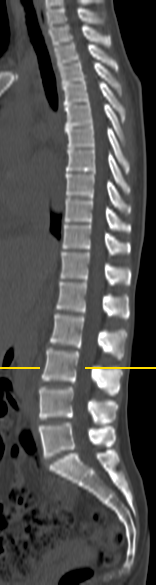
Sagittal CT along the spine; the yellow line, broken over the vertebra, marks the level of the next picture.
Level: L3.
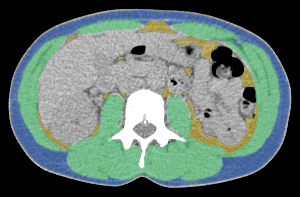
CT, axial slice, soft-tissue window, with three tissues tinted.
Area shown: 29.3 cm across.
Body composition at L3:
Green: skeletal muscle, 121 cm²
Yellow: visceral fat, 19 cm²
Blue: subcutaneous fat, 63 cm²